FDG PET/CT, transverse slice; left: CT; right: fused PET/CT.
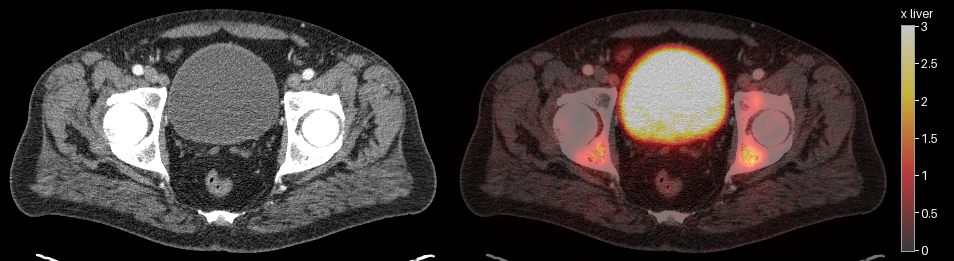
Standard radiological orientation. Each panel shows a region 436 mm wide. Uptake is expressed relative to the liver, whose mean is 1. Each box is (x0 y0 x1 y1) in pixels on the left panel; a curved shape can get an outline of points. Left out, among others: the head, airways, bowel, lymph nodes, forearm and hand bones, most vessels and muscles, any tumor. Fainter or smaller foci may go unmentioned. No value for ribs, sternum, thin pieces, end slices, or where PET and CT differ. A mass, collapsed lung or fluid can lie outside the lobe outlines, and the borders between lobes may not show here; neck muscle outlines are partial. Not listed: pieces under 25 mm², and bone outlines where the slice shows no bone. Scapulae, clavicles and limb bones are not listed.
Pelvic level.
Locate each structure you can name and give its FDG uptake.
Anatomy and uptake:
- Left iliac artery: (303 69 314 79)
- Right iliac artery: (132 64 142 74)
- Left iliac vein: (288 74 300 87)
- Right iliac vein: (144 68 159 82)
- Left gluteus maximus: (252 161 407 231); about 0.1 x liver
- Right gluteus maximus: (37 160 191 231); about 0.2 x liver
- Left gluteus medius: (349 95 399 168); about 0.2 x liver
- Right gluteus medius: (43 92 86 163); about 0.2 x liver
- Left gluteus minimus: outline 366,86 373,89 370,116 353,150 343,159 341,148 351,133 360,105 360,92; about 0.2 x liver
- Right gluteus minimus: outline 80,106 86,122 108,151 108,157 95,153 75,128 74,121; about 0.2 x liver
- Left iliopsoas muscle: (306 61 357 91); about 0.2 x liver
- Right iliopsoas muscle: (95 61 139 90); about 0.1 x liver
- Left pelvic bone: (278 91 342 176); about 0.9 x liver
- Right pelvic bone: (107 88 167 173); about 0.6 x liver
- Coccyx or lowest sacrum: (203 211 239 222)
There is increased uptake at (172 49 274 139) (peak above the display maximum of 3 x liver).